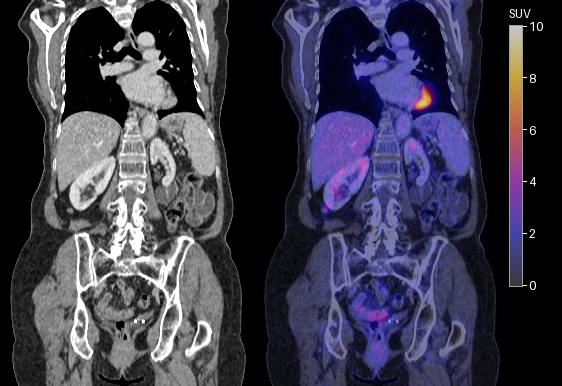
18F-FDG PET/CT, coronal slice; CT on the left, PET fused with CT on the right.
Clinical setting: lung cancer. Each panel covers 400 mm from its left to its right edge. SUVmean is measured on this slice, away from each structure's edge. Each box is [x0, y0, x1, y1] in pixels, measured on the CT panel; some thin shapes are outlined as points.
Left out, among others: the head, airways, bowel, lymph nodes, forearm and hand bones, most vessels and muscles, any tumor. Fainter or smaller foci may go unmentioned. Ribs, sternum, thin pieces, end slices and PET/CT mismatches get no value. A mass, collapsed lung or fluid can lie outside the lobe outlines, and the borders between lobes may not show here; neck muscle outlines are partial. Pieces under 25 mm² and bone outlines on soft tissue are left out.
The plane lies in the middle of the trunk.
Left kidney, [149, 139, 174, 186], SUVmean 2.3, similar to the liver. The right kidney is at [69, 157, 115, 209], SUVmean 2.8, similar to the liver. Liver [56, 112, 119, 190]: SUVmean 2.6. Left lower lobe: [180, 103, 203, 117]. The right lower lobe is at [62, 82, 124, 121], SUVmean 0.6, well below the liver. The right middle lobe is at [66, 71, 103, 85]. Left upper lobe, [132, 0, 196, 102], SUVmean 0.6, well below the liver. Right upper lobe [65, 7, 122, 80]: SUVmean 0.5, well below the liver. Spleen, [161, 112, 214, 175], SUVmean 2.0, below the liver. Stomach: [162, 118, 184, 132]. Myocardium [160, 90, 174, 108]: peak SUV 9.4 in this picture. The left atrium is at [121, 71, 162, 102], SUVmean 1.9, below the liver. Aorta, [142, 114, 155, 138] and [138, 32, 154, 46], SUVmean 2.2, below the liver. Pulmonary artery, [105, 62, 132, 74] and [144, 49, 155, 61], SUVmean 1.7, below the liver. Right gluteus maximus, [32, 279, 61, 383], SUVmean 0.6. The left gluteus medius is at [183, 245, 220, 319], SUVmean 0.7. Right gluteus medius, [52, 236, 74, 293], SUVmean 0.8. The left gluteus minimus is at [180, 289, 188, 310]. The left psoas is at [147, 180, 157, 218], SUVmean 0.9. The left iliacus is at [170, 247, 173, 254]. Right psoas: outline 114,174 115,188 113,189 110,199 107,203 102,203 102,200 106,196 109,187 111,186 111,180. Left ilium, acetabulum and ischium outline 180,236 190,236 193,240 178,272 178,299 181,319 176,333 171,337 171,348 167,355 162,359 153,361 150,352 158,344 160,320 167,301 163,290 160,288 161,275 168,260 172,258 172,255 177,250: SUVmean 0.9. Right ilium and ischium [70, 232, 93, 359]: SUVmean 1.0. The sacrum is at [91, 247, 163, 286], SUVmean 1.1. Right clavicle: [48, 0, 63, 6]. Left femur [185, 320, 210, 357]: SUVmean 0.4. The left scapula is at outline 181,0 196,0 196,16 204,24 207,59 200,44 194,15 188,4, SUVmean 1.0. Right scapula outline 34,9 37,9 38,16 40,20 44,22 45,24 48,24 49,26 54,26 57,23 58,17 61,11 63,13 63,20 50,37 47,49 47,68 49,73 49,87 53,94 54,102 56,105 55,108 53,108 51,104 51,92 48,85 48,79 47,78 46,56 45,55 46,53 46,37 39,26 31,18 31,13: SUVmean 1.0. Vertebrae (parts of 10 levels) [101, 0, 115, 5] and [128, 0, 133, 3] and [116, 6, 129, 8] and [114, 11, 132, 23] and [123, 24, 127, 25] and [123, 124, 139, 136] and [120, 141, 144, 155] and [119, 161, 145, 177] and [118, 182, 144, 192] and [108, 197, 126, 226] and [132, 199, 145, 224] and [109, 215, 118, 228] and outline 140,215 143,222 148,223 151,228 144,229 142,226 137,239 134,239 130,229 127,228 122,239 118,241 117,232 119,227 122,229 127,223 130,223 132,227 138,227 and [109, 232, 124, 248] and [130, 232, 155, 250]: SUVmean 1.4. Right ribs at [108, 7, 111, 12] and [70, 9, 82, 21] and [64, 26, 69, 36] and [61, 41, 64, 51] and [61, 56, 63, 66] and [61, 69, 64, 80] and [62, 84, 65, 95] and [61, 103, 63, 113] and [56, 126, 60, 138] and [52, 159, 55, 170]. Left ribs at [172, 4, 181, 14] and [184, 19, 188, 25] and [187, 32, 192, 40] and [191, 49, 194, 57] and [193, 66, 196, 74] and [193, 81, 199, 91] and [197, 99, 203, 111] and [208, 129, 213, 140] and [216, 167, 218, 177].
Increased uptake in or close to the right kidney lies at [104, 161, 111, 170]; peak SUV 4.8 in this picture.